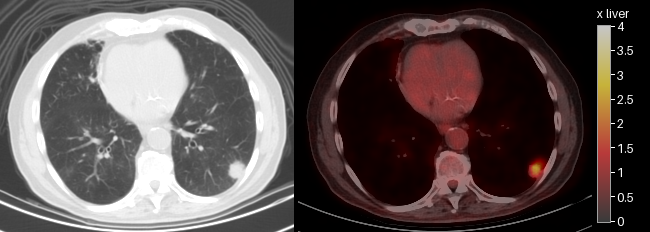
FDG PET/CT, transverse slice (lung window); left: CT; right: fused PET/CT.
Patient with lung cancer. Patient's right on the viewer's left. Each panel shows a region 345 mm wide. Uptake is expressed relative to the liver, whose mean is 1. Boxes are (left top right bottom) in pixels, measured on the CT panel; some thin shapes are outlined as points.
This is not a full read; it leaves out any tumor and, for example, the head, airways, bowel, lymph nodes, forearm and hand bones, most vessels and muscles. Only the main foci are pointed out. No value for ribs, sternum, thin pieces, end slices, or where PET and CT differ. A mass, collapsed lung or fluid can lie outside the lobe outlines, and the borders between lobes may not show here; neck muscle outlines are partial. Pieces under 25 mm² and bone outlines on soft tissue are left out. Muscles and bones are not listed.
The slice passes through the chest.
Structures:
Left lower lobe: (171 77 255 195); mean uptake 0.2 times the liver's
Right lower lobe: (43 105 141 204); mean uptake 0.2 times the liver's
Right middle lobe: (40 40 107 129); mean uptake 0.2 times the liver's
Left upper lobe: (165 30 243 111); mean uptake 0.1 times the liver's
Myocardium: outline 157,40 172,44 183,64 184,88 179,99 172,105 168,102 177,86 178,69 174,56 164,46 156,46 151,51 148,68 138,91 134,85 145,49 149,43
Left atrium: (132 94 167 121); mean uptake 0.8 times the liver's
Right atrium: (99 71 134 114); mean uptake 0.9 times the liver's
Left ventricle: (139 46 177 102); mean uptake 0.8 times the liver's
Right ventricle: (107 43 147 84); mean uptake 0.8 times the liver's
Aorta: (148 127 170 148); mean uptake 0.8 times the liver's
Focal uptake in the chest, left of the midline, next to the left lower lobe and a left rib, at (232 161 245 175): peak uptake 2.6 times the liver's mean.